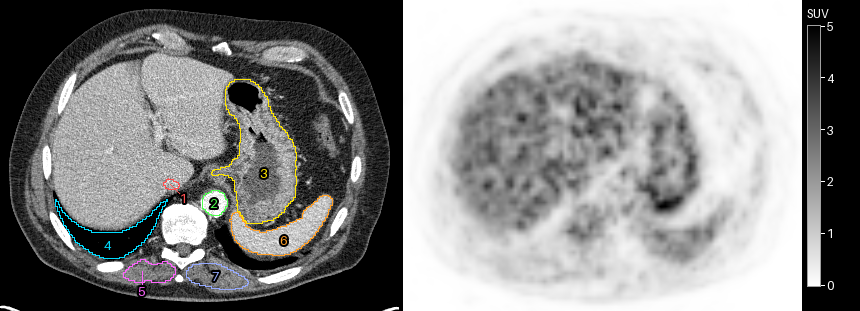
[18F]FDG PET/CT, transverse slice; left: CT; right: PET, darker meaning more uptake.
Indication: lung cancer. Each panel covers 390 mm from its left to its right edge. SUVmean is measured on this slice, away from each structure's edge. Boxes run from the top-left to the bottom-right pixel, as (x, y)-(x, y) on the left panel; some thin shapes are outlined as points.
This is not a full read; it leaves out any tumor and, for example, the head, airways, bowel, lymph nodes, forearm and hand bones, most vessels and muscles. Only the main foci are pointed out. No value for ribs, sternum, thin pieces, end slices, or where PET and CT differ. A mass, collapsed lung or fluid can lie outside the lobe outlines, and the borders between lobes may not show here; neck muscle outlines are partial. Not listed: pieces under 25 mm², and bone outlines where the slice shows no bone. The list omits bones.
Level of the lung bases and upper abdomen.
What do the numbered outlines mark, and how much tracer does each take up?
1: IVC
2: aorta, mean SUV 1.2
3: stomach with its contents, mean SUV 2.2; within 1 cm of its outline or inside it: peak above the display maximum of SUV 5
4: lower lobe of the right lung, mean SUV 0.8
5: right paraspinal muscles, mean SUV 0.9
6: spleen, mean SUV 1.9
7: left paraspinal muscles, mean SUV 0.7
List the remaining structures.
Liver: (52, 53)-(233, 226); mean SUV 2.5
Lower lobe of the left lung: outline (222, 227) (239, 254) (248, 261) (269, 265) (295, 258) (273, 267) (245, 268) (229, 258) (217, 237) (216, 230)
Portal or splenic vein: (152, 115)-(165, 141)